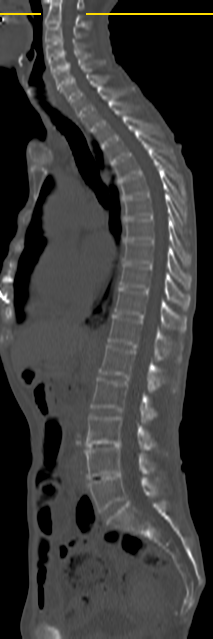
The yellow line on this side view shows where the following axial slice lies.
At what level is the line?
The line runs through the body of C2.
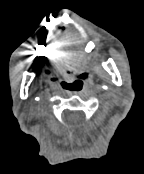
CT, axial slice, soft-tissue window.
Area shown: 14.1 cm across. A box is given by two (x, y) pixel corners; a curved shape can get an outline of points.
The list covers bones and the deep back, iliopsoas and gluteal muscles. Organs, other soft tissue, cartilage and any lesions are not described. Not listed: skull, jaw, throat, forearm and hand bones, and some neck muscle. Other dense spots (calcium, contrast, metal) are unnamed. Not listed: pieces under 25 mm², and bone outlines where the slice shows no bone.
C2 vertebra at (51, 96)-(98, 118).